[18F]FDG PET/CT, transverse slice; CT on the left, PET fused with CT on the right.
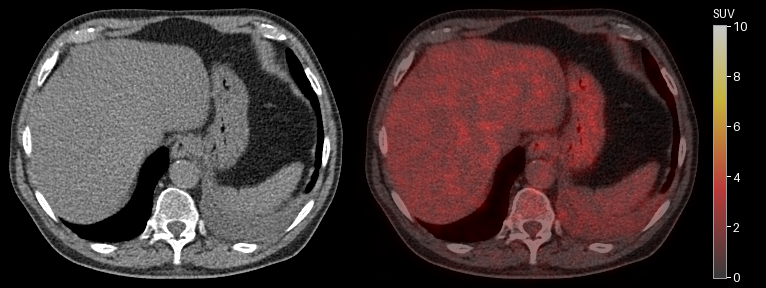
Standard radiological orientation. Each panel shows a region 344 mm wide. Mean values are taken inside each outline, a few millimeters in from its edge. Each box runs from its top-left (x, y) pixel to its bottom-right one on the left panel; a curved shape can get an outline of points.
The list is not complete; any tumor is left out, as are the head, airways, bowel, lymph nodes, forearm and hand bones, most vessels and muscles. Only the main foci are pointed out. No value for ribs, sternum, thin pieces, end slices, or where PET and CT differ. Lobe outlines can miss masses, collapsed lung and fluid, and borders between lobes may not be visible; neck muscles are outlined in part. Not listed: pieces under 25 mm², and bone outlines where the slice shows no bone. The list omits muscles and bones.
Lower chest and upper abdomen.
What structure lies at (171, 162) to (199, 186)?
Aorta, mean SUV 1.8.
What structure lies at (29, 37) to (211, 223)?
Liver, mean SUV 1.9.
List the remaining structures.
Spleen: (229, 162) to (303, 215); mean SUV 1.7
Upper lobe of the left lung: (287, 50) to (311, 90)
Stomach with its contents: (200, 58) to (249, 165); mean SUV 2.4
Lower lobe of the left lung: outline (320, 120) (324, 120) (324, 148) (320, 148) (319, 153) (324, 154) (324, 157) (319, 158) (319, 177) (315, 178) (315, 186) (308, 190) (308, 187) (312, 186) (312, 174) (316, 173) (316, 149) (320, 148) and (304, 91) to (319, 111)
Lower lobe of the right lung: outline (154, 149) (166, 149) (166, 169) (161, 170) (161, 177) (153, 183) (153, 207) (149, 208) (149, 219) (145, 220) (141, 232) (137, 232) (132, 240) (79, 240) (75, 228) (95, 228) (96, 224) (103, 224) (108, 216) (116, 216) (133, 198) (137, 178) (142, 177) (142, 166) (154, 157); mean SUV 0.6
IVC: (137, 133) to (157, 153)